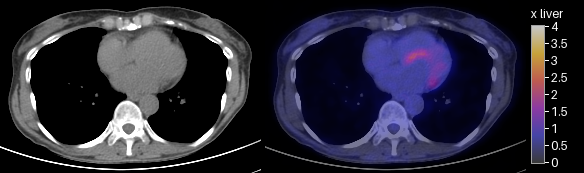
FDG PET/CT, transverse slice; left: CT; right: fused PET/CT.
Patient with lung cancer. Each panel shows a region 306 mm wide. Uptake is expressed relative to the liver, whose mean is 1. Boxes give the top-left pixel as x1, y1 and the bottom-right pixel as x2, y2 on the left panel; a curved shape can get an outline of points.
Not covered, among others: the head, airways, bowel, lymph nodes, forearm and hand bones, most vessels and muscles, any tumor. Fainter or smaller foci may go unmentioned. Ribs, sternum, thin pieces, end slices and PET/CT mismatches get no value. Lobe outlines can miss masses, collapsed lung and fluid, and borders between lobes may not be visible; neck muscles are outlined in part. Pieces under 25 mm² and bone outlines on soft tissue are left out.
Chest.
Left lower lobe x1=149 y1=74 x2=225 y2=141: mean uptake 0.2 times the liver's. Right lower lobe, x1=31 y1=51 x2=125 y2=143, mean uptake 0.2 times the liver's. The right middle lobe is at x1=39 y1=28 x2=104 y2=68, mean uptake 0.2 times the liver's. Left upper lobe, x1=174 y1=30 x2=226 y2=79, mean uptake 0.1 times the liver's. Myocardium, x1=144 y1=45 x2=184 y2=82, peak uptake 2.0 times the liver's mean. Left atrium x1=114 y1=69 x2=161 y2=93: mean uptake 0.7 times the liver's. Right atrium x1=97 y1=36 x2=132 y2=75: mean uptake 0.8 times the liver's. Left ventricle x1=138 y1=55 x2=173 y2=78: mean uptake 0.9 times the liver's. Right ventricle x1=122 y1=30 x2=170 y2=56: mean uptake 0.8 times the liver's. Aorta, x1=140 y1=94 x2=158 y2=115, mean uptake 0.7 times the liver's. The left deep back muscles are at x1=133 y1=141 x2=170 y2=156, mean uptake 0.3 times the liver's. Right deep back muscles x1=93 y1=141 x2=125 y2=157: mean uptake 0.4 times the liver's. Sternum: x1=121 y1=21 x2=139 y2=29. Vertebrae (parts of two levels) at x1=108 y1=101 x2=148 y2=145 and x1=127 y1=140 x2=132 y2=154. Right ribs: x1=43 y1=36 x2=57 y2=44 and x1=27 y1=49 x2=36 y2=60 and x1=26 y1=68 x2=30 y2=82 and x1=30 y1=93 x2=35 y2=109 and x1=79 y1=122 x2=113 y2=147 and x1=38 y1=124 x2=56 y2=142. Left ribs at x1=207 y1=36 x2=221 y2=43 and x1=223 y1=48 x2=232 y2=58 and x1=226 y1=68 x2=230 y2=80 and x1=221 y1=94 x2=225 y2=111 and x1=144 y1=121 x2=162 y2=140 and x1=192 y1=129 x2=213 y2=146.